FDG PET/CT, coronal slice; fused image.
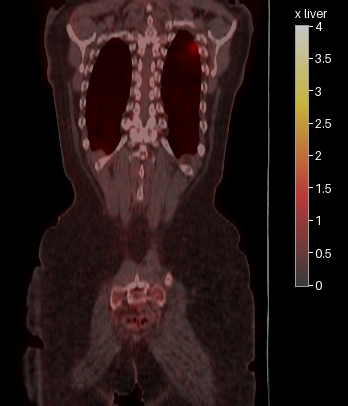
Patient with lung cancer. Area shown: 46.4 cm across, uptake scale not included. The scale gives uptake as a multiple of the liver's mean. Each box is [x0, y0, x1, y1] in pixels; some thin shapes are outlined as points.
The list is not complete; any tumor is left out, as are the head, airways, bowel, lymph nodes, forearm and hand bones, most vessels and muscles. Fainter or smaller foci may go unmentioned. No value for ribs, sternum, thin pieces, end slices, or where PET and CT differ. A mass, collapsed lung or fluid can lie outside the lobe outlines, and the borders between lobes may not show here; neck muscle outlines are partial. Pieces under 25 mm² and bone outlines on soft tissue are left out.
The plane lies in the back part of the trunk.
Outlined structures:
- Left lower lobe: [161, 47, 200, 152]; mean uptake 0.4 times the liver's
- Right lower lobe: [86, 56, 130, 152]; mean uptake 0.4 times the liver's
- Left upper lobe: [171, 31, 193, 49]
- Right upper lobe: [96, 37, 129, 65]; mean uptake 0.3 times the liver's
- Left deep back muscles: [145, 150, 180, 227] and [141, 253, 162, 280] and [153, 0, 171, 33]; mean uptake 0.3 times the liver's
- Right deep back muscles: [100, 150, 137, 218] and [126, 6, 145, 33] and [115, 265, 133, 289]; mean uptake 0.4 times the liver's
- Left gluteus maximus: [149, 284, 212, 405]; mean uptake 0.2 times the liver's
- Right gluteus maximus: [72, 287, 118, 386]; mean uptake 0.2 times the liver's
- Left ilium: [165, 272, 171, 283]
- Sacrum: [111, 275, 165, 308]; mean uptake 0.6 times the liver's
- Left scapula: outline 234,22 235,27 234,28 233,33 231,33 230,34 230,36 229,37 229,40 226,40 225,41 225,43 223,43 222,44 222,46 220,46 219,47 219,49 218,49 217,50 217,52 216,53 216,58 215,59 215,61 216,62 216,71 215,72 214,77 212,77 212,69 213,69 214,68 214,66 215,65 215,50 216,49 216,44 215,43 214,43 214,41 213,40 209,40 209,37 208,36 209,31 209,33 210,34 211,34 211,36 212,37 216,37 216,40 217,41 221,41 222,40 222,37 225,37 226,36 226,34 227,34 228,33 228,31 230,31 231,30 231,25 233,25 234,24
- Right scapula: outline 67,25 70,25 78,41 89,41 90,37 95,34 95,40 92,43 88,43 85,47 82,71 80,71 82,61 81,50 78,44 71,40
- Vertebrae (parts of 13 levels): [147, 3, 150, 11] and [147, 16, 152, 24] and [166, 22, 170, 30] and [145, 28, 156, 36] and [131, 31, 166, 46] and [138, 44, 144, 55] and [152, 47, 159, 55] and [138, 59, 141, 74] and [151, 62, 154, 71] and [135, 75, 140, 90] and [149, 78, 154, 90] and [135, 91, 140, 99] and [149, 91, 153, 99] and [133, 103, 139, 118] and [149, 103, 154, 115] and [128, 119, 159, 143] and [128, 141, 134, 146] and [153, 141, 158, 146] and [133, 147, 147, 158] and [129, 153, 132, 161] and [152, 156, 154, 161] and [139, 166, 143, 177] and [137, 184, 142, 199]
- Right ribs: [97, 31, 129, 43] and [130, 44, 134, 52] and [89, 50, 98, 58] and [132, 56, 137, 68] and [85, 66, 92, 74] and [132, 69, 136, 80] and [81, 81, 88, 90] and [130, 87, 135, 96] and [80, 100, 85, 108] and [127, 100, 133, 111] and [78, 119, 84, 127] and [122, 119, 129, 127] and [83, 137, 88, 149] and [117, 137, 126, 149] and [95, 159, 104, 171]
- Left ribs: [175, 22, 194, 27] and [167, 34, 174, 43] and [197, 34, 206, 43] and [160, 47, 166, 55] and [199, 47, 207, 55] and [157, 59, 162, 68] and [202, 66, 208, 74] and [155, 72, 159, 83] and [201, 81, 206, 93] and [155, 87, 159, 96] and [200, 103, 205, 111] and [156, 103, 162, 111] and [158, 119, 165, 127] and [200, 122, 206, 133] and [163, 141, 171, 155] and [198, 144, 203, 155] and [182, 166, 192, 174]
Focal uptake in the left lung field, in or next to the left upper lobe, at [193, 44, 195, 49]: peak uptake 1.5 times the liver's mean.